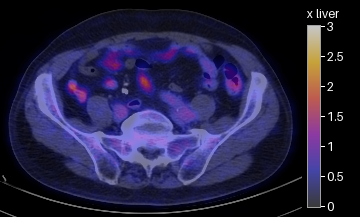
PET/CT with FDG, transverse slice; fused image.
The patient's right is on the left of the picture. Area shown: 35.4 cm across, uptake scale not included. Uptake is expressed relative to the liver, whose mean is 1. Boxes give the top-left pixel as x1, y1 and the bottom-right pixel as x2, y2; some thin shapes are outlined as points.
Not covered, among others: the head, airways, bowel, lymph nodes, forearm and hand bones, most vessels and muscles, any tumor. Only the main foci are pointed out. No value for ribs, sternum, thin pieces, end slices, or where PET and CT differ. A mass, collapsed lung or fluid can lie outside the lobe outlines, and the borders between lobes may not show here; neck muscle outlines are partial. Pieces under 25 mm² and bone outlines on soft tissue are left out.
The slice passes through the pelvis.
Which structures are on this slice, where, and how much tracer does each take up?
Left iliac artery: outline 164,93 177,97 188,109 192,118 185,118 175,105 163,97. Right iliac artery at x1=113 y1=104 x2=122 y2=110. Left iliac vein: x1=169 y1=108 x2=188 y2=125. Right iliac vein at x1=114 y1=109 x2=125 y2=121. Left deep back muscles x1=153 y1=170 x2=177 y2=188: mean uptake 0.4 times the liver's. Right deep back muscles x1=120 y1=167 x2=144 y2=187: mean uptake 0.4 times the liver's. The left gluteus maximus is at x1=201 y1=156 x2=249 y2=183, mean uptake 0.3 times the liver's. Right gluteus maximus: x1=64 y1=162 x2=93 y2=178. The left gluteus medius is at outline 269,99 275,103 277,115 264,137 227,160 212,165 215,153 227,141 252,125 262,114, mean uptake 0.3 times the liver's. Right gluteus medius, outline 29,108 80,146 89,156 89,163 76,161 40,142 32,133 26,117, mean uptake 0.4 times the liver's. Left psoas x1=189 y1=96 x2=214 y2=120: mean uptake 0.3 times the liver's. Left iliacus at outline 245,94 246,102 241,117 220,131 211,131 207,126 209,124 224,116 237,114. The right iliopsoas is at x1=70 y1=97 x2=111 y2=131, mean uptake 0.4 times the liver's. The left ilium is at outline 253,72 262,74 266,79 258,112 213,151 199,177 184,184 178,178 178,172 200,146 202,131 212,135 223,133 242,116, mean uptake 0.5 times the liver's. Right ilium outline 45,73 50,74 55,101 62,117 83,133 97,132 99,144 118,167 115,184 100,179 85,147 40,109 34,87 37,77: mean uptake 0.5 times the liver's. Sacrum x1=98 y1=125 x2=201 y2=176: mean uptake 0.7 times the liver's. The vertebra is at x1=130 y1=110 x2=171 y2=128.